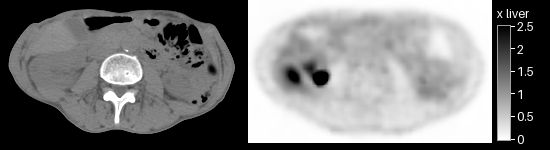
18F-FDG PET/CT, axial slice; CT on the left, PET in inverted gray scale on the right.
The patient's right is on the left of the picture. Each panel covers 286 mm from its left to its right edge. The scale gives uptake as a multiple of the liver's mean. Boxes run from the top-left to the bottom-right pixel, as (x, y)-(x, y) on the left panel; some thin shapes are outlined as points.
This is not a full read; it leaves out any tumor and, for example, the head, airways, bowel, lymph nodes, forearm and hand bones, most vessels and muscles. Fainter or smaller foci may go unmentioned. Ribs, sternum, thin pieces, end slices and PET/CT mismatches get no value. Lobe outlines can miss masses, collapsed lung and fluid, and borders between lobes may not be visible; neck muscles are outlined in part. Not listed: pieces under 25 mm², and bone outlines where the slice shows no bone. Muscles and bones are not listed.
Abdominal level.
Structures:
Gallbladder: (64, 15)-(87, 41); mean uptake 0.8 times the liver's
Left kidney: (169, 83)-(179, 92)
Right kidney: (32, 54)-(68, 85); mean uptake 1.8 times the liver's
Liver: (34, 20)-(75, 53); here 0.8 times the whole liver's mean
Stomach: (138, 18)-(160, 30)
Aorta: (121, 37)-(138, 50)
Inferior vena cava: (98, 48)-(110, 55)
On PET there is increased uptake at (39, 69)-(51, 83) and (58, 65)-(80, 85), in or next to the right kidney (highest among them: peak over 2.5 x liver, where the scale ends).